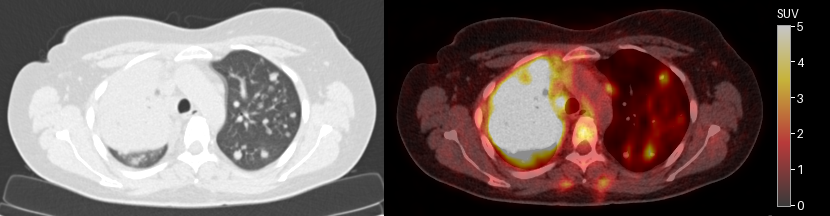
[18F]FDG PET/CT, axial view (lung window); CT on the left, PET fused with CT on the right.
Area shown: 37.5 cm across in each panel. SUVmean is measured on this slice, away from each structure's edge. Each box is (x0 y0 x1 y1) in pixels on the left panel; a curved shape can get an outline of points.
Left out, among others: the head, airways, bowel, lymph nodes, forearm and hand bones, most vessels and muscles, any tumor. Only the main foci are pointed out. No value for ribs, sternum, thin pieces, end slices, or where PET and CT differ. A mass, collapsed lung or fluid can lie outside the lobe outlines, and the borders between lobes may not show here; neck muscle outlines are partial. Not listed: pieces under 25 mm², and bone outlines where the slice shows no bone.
Chest.
Structures:
Left lower lobe: (216 135 288 169)
Right lower lobe: (110 151 127 165)
Left upper lobe: (212 50 300 145); SUVmean 0.9
Aorta: (178 66 223 126); SUVmean 1.5
Left deep back muscles: (199 163 226 182); SUVmean 1.4
Right deep back muscles: (163 163 191 182); SUVmean 1.1
Left scapula: (280 125 331 180)
Right scapula: outline 63,130 67,131 78,155 93,170 117,181 120,185 101,183 101,178 76,156 72,146 66,140 57,137 56,134
Sternum: (176 46 210 60)
Vertebra: (178 118 218 169)
Right ribs: (126 53 152 68) and (95 83 106 99) and (87 109 92 128) and (93 137 106 159) and (126 163 165 177)
Left ribs: (232 46 258 52) and (283 67 297 82) and (303 101 308 122) and (276 144 294 166)
An area of increased uptake lies in the chest, right of the midline, covering (100 57 178 165); peak above SUV 5, the top of the scale. Focal uptake in the left lung field, in or next to the left lower lobe, at (258 146 264 157): peak SUV 4.3 in this picture.